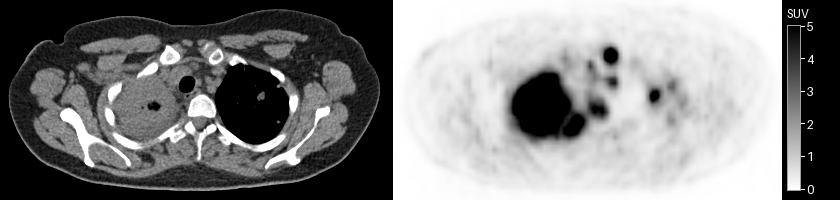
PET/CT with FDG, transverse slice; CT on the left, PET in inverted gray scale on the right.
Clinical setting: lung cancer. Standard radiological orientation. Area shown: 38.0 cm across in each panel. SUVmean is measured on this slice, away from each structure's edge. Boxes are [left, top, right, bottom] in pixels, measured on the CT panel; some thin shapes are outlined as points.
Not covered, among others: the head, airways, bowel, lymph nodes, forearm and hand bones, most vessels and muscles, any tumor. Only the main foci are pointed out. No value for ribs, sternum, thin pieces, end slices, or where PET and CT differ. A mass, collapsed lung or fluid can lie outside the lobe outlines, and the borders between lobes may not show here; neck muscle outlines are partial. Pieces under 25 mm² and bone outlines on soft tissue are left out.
Chest.
Left upper lobe [215, 64, 287, 143]: SUVmean 0.8. Left deep back muscles, [203, 136, 228, 160], SUVmean 0.8. Right deep back muscles [166, 138, 194, 159]: SUVmean 1.0. Left clavicle, [208, 48, 223, 63], overlapped by the focus. Right clavicle, [157, 46, 179, 63], SUVmean 1.7. Left scapula: outline 324,107 327,107 329,112 317,121 312,133 297,149 298,162 291,164 280,160 267,166 270,159 285,153 308,134 313,127 317,109. Right scapula, outline 66,108 79,115 91,134 125,155 130,165 125,166 124,159 115,151 97,142 89,147 93,164 88,165 75,128 60,116, SUVmean 1.1. The sternum is at [203, 44, 210, 50]. The vertebrae (parts of two levels) are at [188, 95, 214, 117] and [186, 123, 194, 129] and [208, 124, 214, 129] and [186, 127, 193, 134] and [195, 130, 213, 159] and [171, 130, 184, 142] and [220, 136, 228, 143]. Right ribs at [137, 64, 156, 77] and [108, 84, 120, 102] and [106, 109, 113, 125] and [158, 128, 174, 140] and [114, 133, 142, 148]. Left ribs: [231, 55, 245, 65] and [271, 69, 284, 82] and [289, 96, 296, 112] and outline 215,121 249,146 268,143 280,135 284,137 271,148 254,151 247,146 229,141 217,128.
Increased uptake in the chest, right of the midline covers [117, 71, 194, 140] (peak above SUV 5, the top of the scale). There is a focus of increased uptake at the edge of the left clavicle (peak above SUV 5, the top of the scale), at [211, 47, 225, 65]. A focus of increased uptake lies in the left lung field, in or next to the left upper lobe, at [256, 88, 267, 103]; peak above SUV 5, the top of the scale. Focal uptake in the spine, at [197, 103, 212, 117]: peak above SUV 5, the top of the scale. There is a focus of increased uptake in the chest, left of the midline, next to the left upper lobe (peak SUV 4.6 in this picture), at [214, 77, 223, 86].